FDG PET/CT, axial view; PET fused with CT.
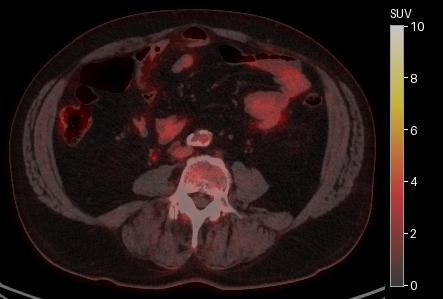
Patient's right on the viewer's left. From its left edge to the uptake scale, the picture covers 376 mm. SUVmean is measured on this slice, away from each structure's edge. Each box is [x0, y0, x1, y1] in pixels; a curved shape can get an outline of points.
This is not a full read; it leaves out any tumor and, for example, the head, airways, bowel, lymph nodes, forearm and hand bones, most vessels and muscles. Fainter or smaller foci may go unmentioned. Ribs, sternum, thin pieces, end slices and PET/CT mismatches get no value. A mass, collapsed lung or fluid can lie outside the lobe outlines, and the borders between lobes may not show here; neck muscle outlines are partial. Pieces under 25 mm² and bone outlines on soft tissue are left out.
Abdomen.
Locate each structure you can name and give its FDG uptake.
| Structure | Location | Uptake |
|---|---|---|
| aorta | [197, 131, 209, 141] | - |
| right common iliac artery | [187, 135, 196, 144] | - |
| inferior vena cava | [173, 146, 192, 156] | - |
| left deep back muscles | [202, 218, 268, 267] | SUVmean 0.7 |
| right deep back muscles | [124, 210, 189, 265] | SUVmean 0.7 |
| left psoas | [233, 164, 264, 202] | SUVmean 0.6 |
| right psoas | [136, 166, 172, 194] | SUVmean 0.5 |
| vertebra | [170, 157, 234, 245] | SUVmean 1.8 |